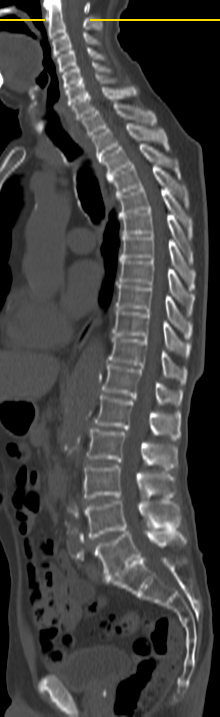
The yellow line on this side view shows where the following axial slice lies.
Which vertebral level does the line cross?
The line runs through the body of C2.
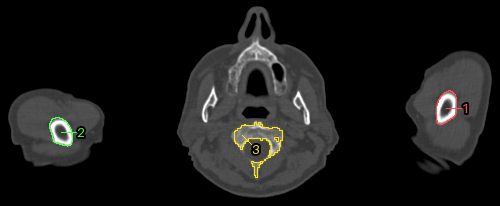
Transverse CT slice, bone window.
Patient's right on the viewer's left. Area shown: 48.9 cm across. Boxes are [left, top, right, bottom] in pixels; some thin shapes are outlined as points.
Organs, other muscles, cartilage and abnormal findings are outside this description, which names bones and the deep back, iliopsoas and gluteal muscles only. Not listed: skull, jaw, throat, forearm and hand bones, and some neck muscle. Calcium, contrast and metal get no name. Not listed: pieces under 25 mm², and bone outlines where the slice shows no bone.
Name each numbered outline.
1: left humerus
2: right humerus
3: C2 vertebra